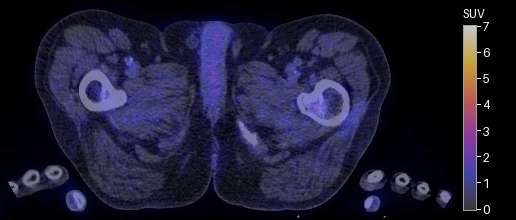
FDG PET/CT, axial view; PET fused with CT.
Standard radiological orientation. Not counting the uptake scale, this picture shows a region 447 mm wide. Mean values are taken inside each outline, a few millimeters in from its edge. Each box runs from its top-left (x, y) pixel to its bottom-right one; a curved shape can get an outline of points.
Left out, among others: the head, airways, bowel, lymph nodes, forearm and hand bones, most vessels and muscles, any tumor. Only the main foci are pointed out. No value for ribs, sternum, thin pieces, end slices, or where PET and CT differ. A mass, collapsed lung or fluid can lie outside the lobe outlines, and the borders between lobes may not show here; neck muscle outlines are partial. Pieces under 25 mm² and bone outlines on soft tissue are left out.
Pelvic level.
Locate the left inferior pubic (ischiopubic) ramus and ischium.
At (238, 121) to (257, 146).
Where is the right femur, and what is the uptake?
At (79, 69) to (126, 111); SUVmean 0.8.
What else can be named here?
Right gluteus maximus: (84, 130) to (160, 195); SUVmean 0.4
Left femur: (298, 79) to (349, 128); SUVmean 1.0
Left gluteus maximus: (264, 135) to (348, 197); SUVmean 0.5